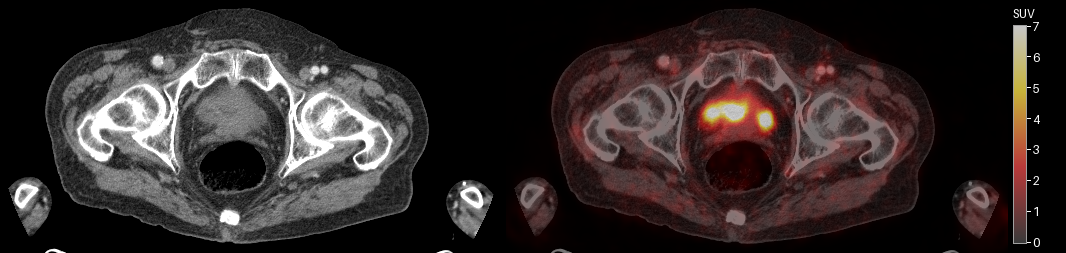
18F-FDG PET/CT, axial slice; left: CT; right: fused PET/CT.
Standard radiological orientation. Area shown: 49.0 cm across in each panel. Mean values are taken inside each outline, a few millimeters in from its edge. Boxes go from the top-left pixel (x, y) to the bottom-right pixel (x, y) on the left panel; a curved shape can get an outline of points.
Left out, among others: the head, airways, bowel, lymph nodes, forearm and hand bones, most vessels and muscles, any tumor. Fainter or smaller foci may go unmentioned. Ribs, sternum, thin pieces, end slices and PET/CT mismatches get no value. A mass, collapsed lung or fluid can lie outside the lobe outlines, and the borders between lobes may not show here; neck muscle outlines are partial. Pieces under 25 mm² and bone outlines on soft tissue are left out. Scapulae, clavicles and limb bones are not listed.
Pelvic level.
| Structure | Location | Uptake |
|---|---|---|
| left iliac or femoral artery | (311, 67) to (318, 73) | - |
| right iliac or femoral artery | (153, 56) to (162, 66) | - |
| left iliac or femoral vein | (299, 67) to (310, 79) | - |
| right iliac or femoral vein | (163, 59) to (173, 70) | - |
| left gluteus maximus | (254, 173) to (378, 226) | SUVmean 0.6 |
| right gluteus maximus | outline (90, 162) (156, 177) (195, 204) (204, 214) (204, 223) (191, 223) (152, 201) (100, 186) (88, 167) | SUVmean 0.6 |
| left iliopsoas | (336, 76) to (364, 107) | SUVmean 0.6 |
| right iliopsoas | (113, 65) to (142, 83) | SUVmean 0.5 |
| left hip bone | outline (248, 50) (266, 54) (287, 86) (298, 91) (298, 98) (304, 94) (296, 107) (296, 116) (303, 119) (311, 133) (332, 144) (326, 152) (307, 159) (284, 176) (279, 171) (290, 152) (290, 94) (281, 83) (265, 90) (246, 79) (236, 78) (236, 57) | SUVmean 0.4 |
| right hip bone | outline (217, 51) (232, 54) (232, 75) (229, 78) (220, 76) (204, 87) (185, 84) (179, 93) (173, 130) (173, 153) (178, 166) (173, 170) (156, 153) (140, 146) (133, 136) (137, 131) (155, 125) (163, 114) (170, 113) (170, 100) (163, 87) (183, 76) (202, 54) | SUVmean 0.4 |
| coccyx or lowest sacrum | (220, 210) to (238, 224) | - |
There is increased uptake at (198, 101) to (241, 122) and (251, 111) to (267, 130) (highest among them: peak above SUV 7, the top of the scale).